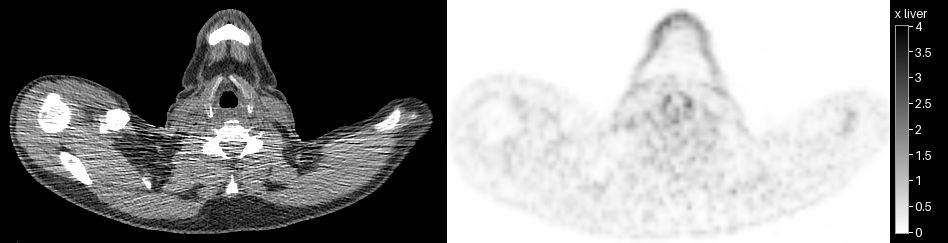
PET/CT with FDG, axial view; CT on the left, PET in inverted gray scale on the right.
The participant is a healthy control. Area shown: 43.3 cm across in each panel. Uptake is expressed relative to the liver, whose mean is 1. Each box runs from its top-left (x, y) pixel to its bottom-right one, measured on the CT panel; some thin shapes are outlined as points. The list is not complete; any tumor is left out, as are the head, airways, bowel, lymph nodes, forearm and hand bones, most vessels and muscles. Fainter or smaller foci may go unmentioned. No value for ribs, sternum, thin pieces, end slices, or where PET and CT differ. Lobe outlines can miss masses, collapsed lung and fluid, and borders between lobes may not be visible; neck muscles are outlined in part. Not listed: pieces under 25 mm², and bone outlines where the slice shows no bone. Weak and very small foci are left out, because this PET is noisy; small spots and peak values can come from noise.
Level of the lower cervical spine.
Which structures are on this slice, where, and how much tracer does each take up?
Outlined structures:
- Left deep back muscles (part): (241, 157) to (266, 190); mean uptake 0.4 times the liver's
- Right deep back muscles (part): (195, 160) to (224, 190); mean uptake 0.3 times the liver's
- Left clavicle: (377, 111) to (398, 128)
- Right clavicle: (104, 109) to (129, 130); mean uptake 0.2 times the liver's
- Right humerus: (37, 93) to (73, 136); mean uptake 0.1 times the liver's
- Right scapula: (58, 151) to (91, 184) and (90, 114) to (110, 134); mean uptake 0.3 times the liver's
- Cervical vertebrae (parts of two levels): (202, 126) to (261, 158) and (227, 180) to (237, 193); mean uptake 0.7 times the liver's
Focal uptake at the level of the lower neck, near the midline, in front of the spine, at (237, 97) to (245, 108): peak uptake 2.3 times the liver's mean. Focal uptake at the level of the lower neck, over 4 cm in front of the spine, near the midline, at (207, 13) to (245, 47): peak uptake 2.2 times the liver's mean.